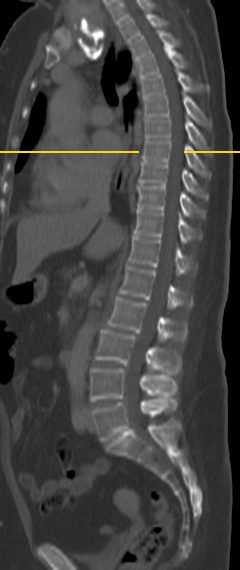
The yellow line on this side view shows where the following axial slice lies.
The line crosses the T8 vertebral body.
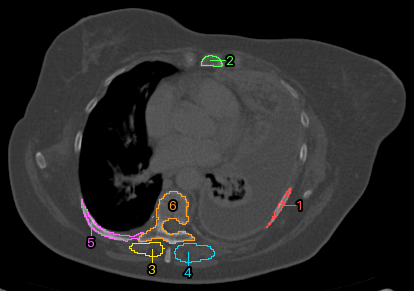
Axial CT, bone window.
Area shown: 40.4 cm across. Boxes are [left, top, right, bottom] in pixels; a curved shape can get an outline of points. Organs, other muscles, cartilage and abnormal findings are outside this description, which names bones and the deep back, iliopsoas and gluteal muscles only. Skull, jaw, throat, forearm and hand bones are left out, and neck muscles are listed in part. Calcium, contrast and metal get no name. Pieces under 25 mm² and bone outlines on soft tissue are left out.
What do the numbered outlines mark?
1: left 8th rib
2: sternum
3: right deep back muscles
4: left deep back muscles
5: right 8th rib
6: T8 vertebra
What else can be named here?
Part of T7: [164, 248, 169, 261]
Left 5th rib: [282, 82, 297, 98]
Left 6th rib: [302, 112, 308, 127]
Left 7th rib: [300, 145, 305, 162]
Right 5th rib: [104, 69, 124, 85]
Right 6th rib: [86, 99, 96, 113]
Right 7th rib: [75, 132, 80, 151]
Right scapula: [36, 153, 45, 167]